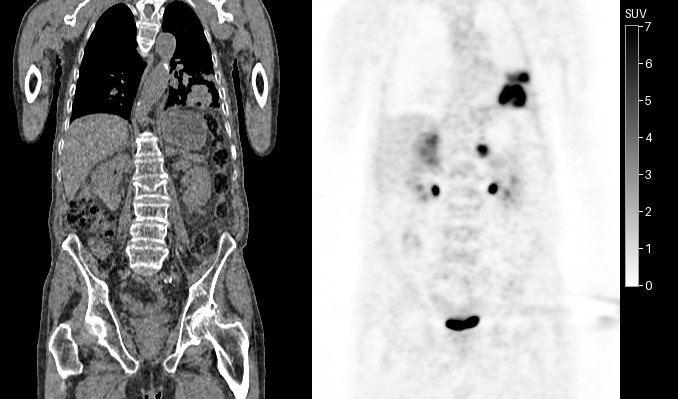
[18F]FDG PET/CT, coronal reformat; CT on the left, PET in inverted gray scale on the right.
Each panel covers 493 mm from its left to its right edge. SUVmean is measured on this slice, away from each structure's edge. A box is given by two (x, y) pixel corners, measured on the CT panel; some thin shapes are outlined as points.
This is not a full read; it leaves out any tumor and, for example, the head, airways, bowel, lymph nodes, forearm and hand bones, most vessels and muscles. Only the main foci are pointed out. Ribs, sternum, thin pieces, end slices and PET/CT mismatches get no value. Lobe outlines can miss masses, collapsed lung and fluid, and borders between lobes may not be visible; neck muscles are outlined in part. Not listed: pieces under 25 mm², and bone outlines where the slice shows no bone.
The plane lies in the middle of the trunk.
On this slice:
Left adrenal gland: (166, 148)-(176, 154); no mean, as the focus overlaps it
Right adrenal gland: (124, 139)-(129, 147)
Urinary bladder: (130, 311)-(169, 325); peak above SUV 7, the top of the scale
Left kidney: (173, 159)-(212, 209); SUVmean 2.0, above the liver
Right kidney: (91, 154)-(131, 209); SUVmean 1.9, above the liver
Liver: (62, 114)-(126, 199); SUVmean 1.1
Left lower lobe: outline (174, 54) (184, 56) (200, 70) (193, 70) (191, 74) (187, 74) (184, 70) (182, 71) (183, 104) (174, 102) (165, 110) (169, 86) (174, 90) (177, 89) (179, 82) (174, 75) (176, 73) (178, 77) (179, 71) (184, 66) (177, 59) (173, 59) and (187, 79)-(191, 87)
Right lower lobe: (70, 52)-(142, 121); SUVmean 0.3, well below the liver
Right middle lobe: (76, 81)-(81, 91)
Left upper lobe: (162, 2)-(212, 70) and (216, 99)-(218, 106); SUVmean 0.3, well below the liver
Right upper lobe: (79, 4)-(135, 78); SUVmean 0.2, well below the liver
Pancreas: (189, 155)-(204, 162)
Stomach: (161, 111)-(207, 149); SUVmean 0.7; within 1 cm of its outline or inside it: peak above SUV 7, the top of the scale
Aorta: (137, 34)-(175, 117); SUVmean 1.0, similar to the liver
Left iliac vein: (171, 272)-(179, 282)
Right deep back muscles: (132, 0)-(137, 1)
Left gluteus medius: (227, 251)-(247, 314); SUVmean 0.4
Right gluteus medius: (49, 251)-(76, 325); SUVmean 0.5
Left gluteus minimus: (213, 266)-(233, 317); SUVmean 0.5
Right gluteus minimus: (67, 272)-(88, 323); SUVmean 0.6
Left psoas: (168, 182)-(186, 246); SUVmean 0.4
Left iliopsoas: outline (215, 247) (216, 259) (197, 280) (190, 280) (188, 275) (192, 268) (209, 255); SUVmean 0.5
Right psoas: (117, 184)-(130, 237); SUVmean 0.4
Right iliacus: outline (84, 249) (90, 253) (90, 256) (99, 267) (105, 270) (105, 276) (98, 276) (91, 271) (84, 256); SUVmean 0.4
Left ilium, acetabulum and ischium: outline (222, 232) (228, 232) (228, 235) (233, 238) (234, 246) (226, 255) (214, 279) (212, 301) (217, 310) (212, 316) (201, 317) (195, 322) (194, 331) (200, 337) (198, 344) (190, 344) (185, 347) (175, 370) (167, 372) (164, 360) (173, 353) (176, 347) (182, 315) (188, 301) (189, 287) (198, 280) (217, 258); SUVmean 0.7
Right ilium, acetabulum and ischium: outline (71, 232) (78, 236) (81, 256) (90, 271) (106, 283) (106, 289) (108, 290) (106, 299) (118, 326) (120, 340) (127, 353) (137, 362) (137, 368) (131, 374) (124, 372) (121, 363) (114, 359) (107, 347) (99, 342) (96, 333) (93, 332) (86, 321) (89, 304) (87, 281) (76, 260) (66, 248) (62, 248) (62, 242); SUVmean 0.6
Left femur: (192, 311)-(248, 398); SUVmean 0.5
Right femur: (49, 324)-(81, 379) and (86, 326)-(98, 336); SUVmean 0.3
Left humerus: (252, 64)-(267, 108); SUVmean 0.3
Right humerus: (24, 64)-(40, 102); SUVmean 0.2
Left scapula: (208, 0)-(231, 21); SUVmean 0.6
Right scapula: outline (84, 0) (89, 1) (77, 9) (73, 25) (66, 23) (64, 20) (66, 15) (72, 15) (76, 7); SUVmean 0.6
Vertebrae (parts of 11 levels): (137, 0)-(164, 6) and (138, 6)-(159, 27) and (137, 26)-(157, 40) and (137, 39)-(153, 53) and (138, 131)-(151, 136) and (135, 139)-(160, 156) and (133, 159)-(167, 179) and (133, 182)-(169, 198) and (134, 204)-(167, 222) and (129, 223)-(166, 243) and (126, 245)-(167, 267); SUVmean 1.2
Right ribs: (128, 6)-(134, 12) and (135, 22)-(137, 27) and (87, 24)-(94, 36) and (79, 49)-(83, 61) and (74, 69)-(78, 80) and (70, 84)-(74, 95) and (67, 99)-(71, 111) and (65, 118)-(68, 130) and (59, 140)-(62, 153) and (57, 170)-(59, 181)
Left ribs: (185, 0)-(190, 3) and (159, 7)-(162, 18) and (204, 30)-(209, 42) and (212, 54)-(216, 66) and (215, 71)-(219, 81) and (218, 88)-(224, 98) and (222, 103)-(226, 115) and (226, 122)-(230, 136) and (232, 146)-(235, 158) and (232, 172)-(235, 179)
Increased uptake in or close to the left kidney lies at (176, 184)-(184, 194); peak above SUV 7, the top of the scale. On PET there is increased uptake at (119, 185)-(126, 196), in or next to the right kidney (peak above SUV 7, the top of the scale).
An area of increased uptake lies in the chest, left of the midline, next to the left lower lobe, covering (185, 71)-(216, 108); peak above SUV 7, the top of the scale. A focus of increased uptake lies over the left adrenal gland, at (165, 144)-(175, 156); peak above SUV 7, the top of the scale.
There is also increased uptake at (115, 135)-(123, 145) (peak SUV 5.0 in this picture).